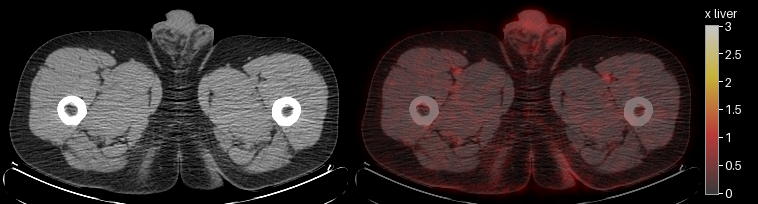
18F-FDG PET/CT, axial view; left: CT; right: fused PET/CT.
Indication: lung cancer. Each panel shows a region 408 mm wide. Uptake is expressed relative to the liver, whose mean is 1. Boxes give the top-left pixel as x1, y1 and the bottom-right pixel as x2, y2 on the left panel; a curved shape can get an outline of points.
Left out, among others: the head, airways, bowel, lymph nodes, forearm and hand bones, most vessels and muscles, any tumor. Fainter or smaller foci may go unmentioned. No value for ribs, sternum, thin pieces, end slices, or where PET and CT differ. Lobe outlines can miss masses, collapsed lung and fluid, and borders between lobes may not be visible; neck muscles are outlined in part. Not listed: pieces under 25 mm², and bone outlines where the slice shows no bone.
Level of the upper thighs, below the pelvic bones.
| Structure | Location | Uptake |
|---|---|---|
| left gluteus maximus | x1=250 y1=139 x2=286 y2=170 | mean uptake 0.2 times the liver's |
| right gluteus maximus | x1=67 y1=137 x2=122 y2=170 | mean uptake 0.2 times the liver's |
| left femur | x1=272 y1=97 x2=300 y2=126 | mean uptake 0.2 times the liver's |
| right femur | x1=57 y1=95 x2=86 y2=124 | mean uptake 0.3 times the liver's |